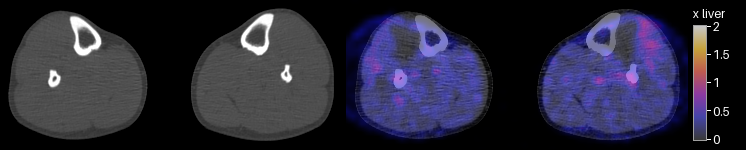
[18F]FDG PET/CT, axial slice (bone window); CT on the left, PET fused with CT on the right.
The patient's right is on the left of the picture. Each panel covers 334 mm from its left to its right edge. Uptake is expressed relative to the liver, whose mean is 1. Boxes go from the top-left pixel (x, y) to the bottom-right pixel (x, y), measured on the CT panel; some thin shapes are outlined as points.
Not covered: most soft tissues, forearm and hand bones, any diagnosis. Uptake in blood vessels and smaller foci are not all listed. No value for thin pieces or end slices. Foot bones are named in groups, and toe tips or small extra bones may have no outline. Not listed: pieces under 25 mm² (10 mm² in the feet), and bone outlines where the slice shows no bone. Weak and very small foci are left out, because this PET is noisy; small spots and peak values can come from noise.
The slice passes through the lower legs.
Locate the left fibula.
At (280, 64) to (291, 83).
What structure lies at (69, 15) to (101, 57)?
Right tibia, mean uptake 0.3 times the liver's.
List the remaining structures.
Left tibia: (240, 12) to (273, 56); mean uptake 0.2 times the liver's
Right fibula: (48, 69) to (60, 88)